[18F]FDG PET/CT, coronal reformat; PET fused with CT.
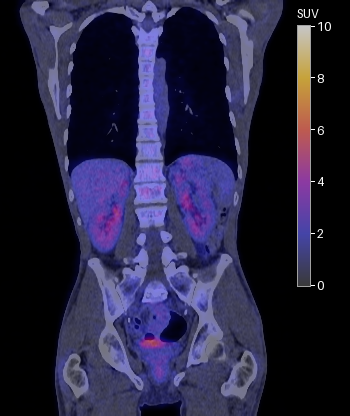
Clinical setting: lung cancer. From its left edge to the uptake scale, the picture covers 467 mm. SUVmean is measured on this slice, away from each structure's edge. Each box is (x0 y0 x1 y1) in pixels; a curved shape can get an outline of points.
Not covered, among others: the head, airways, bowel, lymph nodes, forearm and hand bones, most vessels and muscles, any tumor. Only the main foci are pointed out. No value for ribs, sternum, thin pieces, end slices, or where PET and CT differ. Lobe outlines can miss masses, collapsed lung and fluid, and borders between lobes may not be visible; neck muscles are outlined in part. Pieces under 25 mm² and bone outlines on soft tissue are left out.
The plane lies in the back part of the trunk.
[{"structure": "left adrenal", "location": "(168 169 171 177)"}, {"structure": "right adrenal", "location": "(126 174 127 179)"}, {"structure": "left kidney", "location": "(184 193 215 241) and (175 182 189 200)", "uptake": "mean SUV 2.7"}, {"structure": "right kidney", "location": "(88 197 120 250) and (113 186 125 200)", "uptake": "mean SUV 2.9"}, {"structure": "liver", "location": "(71 159 126 222)", "uptake": "mean SUV 2.3"}, {"structure": "lower lobe of the left lung", "location": "(157 49 236 177)", "uptake": "mean SUV 0.5"}, {"structure": "lower lobe of the right lung", "location": "(68 62 137 171)", "uptake": "mean SUV 0.4"}, {"structure": "upper lobe of the left lung", "location": "(158 7 225 87)", "uptake": "mean SUV 0.4"}, {"structure": "upper lobe of the right lung", "location": "(72 13 137 85)", "uptake": "mean SUV 0.4"}, {"structure": "spleen", "location": "outline 192,154 194,156 214,157 225,163 232,172 231,200 226,207 219,205 213,196 215,184 210,171 198,164 180,162 178,160 179,157 191,156 and (187 171 201 181)", "uptake": "mean SUV 1.8"}, {"structure": "stomach with its contents", "location": "(182 163 190 170)"}, {"structure": "aorta", "location": "(154 58 168 132)", "uptake": "mean SUV 1.6"}, {"structure": "left paraspinal muscles", "location": "(154 0 167 6)"}, {"structure": "right paraspinal muscles", "location": "(126 0 144 8)", "uptake": "mean SUV 0.8"}, {"structure": "right gluteus maximus", "location": "(62 328 69 346)"}, {"structure": "left gluteus medius", "location": "(215 266 259 348)", "uptake": "mean SUV 0.6"}, {"structure": "right gluteus medius", "location": "(66 268 101 353)", "uptake": "mean SUV 0.6"}, {"structure": "left gluteus minimus", "location": "outline 216,315 219,315 228,326 234,341 234,346 232,348 227,344", "uptake": "mean SUV 0.6"}, {"structure": "right gluteus minimus", "location": "(90 341 94 348)"}, {"structure": "left psoas muscle", "location": "outline 166,187 170,187 179,218 193,247 192,254 179,243 176,232 172,228 168,216", "uptake": "mean SUV 0.7"}, {"structure": "left iliacus muscle", "location": "(199 268 211 276)"}, {"structure": "right psoas muscle", "location": "(117 189 134 256)", "uptake": "mean SUV 0.7"}, {"structure": "left iliac bone and acetabulum", "location": "outline 222,253 226,253 230,261 215,283 210,298 212,318 220,330 221,336 218,342 211,347 207,361 187,366 191,343 199,325 199,313 194,310 191,304 194,289 198,279 209,281 215,276 215,268", "uptake": "mean SUV 1.2"}, {"structure": "left ischiopubic ramus and ischium", "location": "(174 371 183 385)"}, {"structure": "right iliac bone, acetabulum and ischium", "location": "outline 94,257 99,260 107,277 116,277 116,280 113,281 114,289 122,305 122,312 112,320 111,325 122,343 122,348 125,350 125,357 130,370 142,382 141,389 135,387 134,382 125,372 117,370 108,361 105,361 100,351 99,339 107,322 105,321 103,292 93,268 88,265 88,259 93,259", "uptake": "mean SUV 1.1"}, {"structure": "sacrum", "location": "(164 264 195 303) and (116 268 145 310) and (141 283 165 303)", "uptake": "mean SUV 1.6"}, {"structure": "left clavicle", "location": "(216 0 229 5)"}, {"structure": "left femur", "location": "(221 350 256 398) and (206 339 225 361)", "uptake": "mean SUV 0.5"}, {"structure": "right femur", "location": "(63 352 87 396)", "uptake": "mean SUV 0.4"}, {"structure": "left scapula", "location": "outline 239,9 245,9 252,17 252,20 250,18 245,19 246,36 251,41 251,66 248,71 248,93 245,102 240,34 238,28 231,21 227,21 226,18 227,15 236,15", "uptake": "mean SUV 0.8"}, {"structure": "right scapula", "location": "outline 51,24 56,26 70,24 58,37 56,43 59,117 55,113 54,103 48,87 49,69 52,69 55,63 55,43 50,31 and (32 2 47 16)", "uptake": "mean SUV 0.9"}, {"structure": "vertebrae (parts of 15 levels)", "location": "(142 2 155 12) and (126 7 144 20) and (152 11 164 21) and (138 28 157 44) and (138 45 155 61) and (138 62 153 76) and (138 75 153 89) and (138 92 153 106) and (138 107 155 123) and (137 124 158 140) and (135 142 162 158) and (134 163 164 181) and (134 184 165 203) and (135 206 165 226) and (161 230 171 241) and (137 234 144 244) and (161 245 186 265) and (123 249 147 265)", "uptake": "mean SUV 2.1"}, {"structure": "right ribs", "location": "(105 7 125 14) and (79 15 94 29) and (131 26 137 36) and (70 43 75 53) and (68 62 73 74) and (67 84 71 96) and (67 105 70 117) and (64 129 67 143) and (65 156 67 170) and (69 189 72 200) and (77 217 79 224)"}, {"structure": "left ribs", "location": "(166 7 178 16) and (206 11 216 23) and (157 26 162 35) and (218 34 225 44) and (224 58 226 66) and (225 86 229 100) and (229 112 234 126) and (234 137 239 153) and (237 165 240 177) and (233 191 237 203)"}]
Increased uptake in or close to the left kidney lies at (184 195 189 207); SUV up to 4.4 here. Increased uptake in or close to the right kidney lies at (107 208 118 229); SUV up to 4.6 here.
There is also increased uptake at (141 337 161 346) (SUV up to 5.4 here).